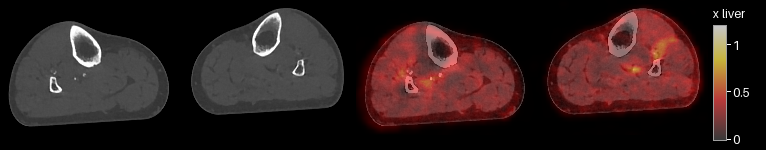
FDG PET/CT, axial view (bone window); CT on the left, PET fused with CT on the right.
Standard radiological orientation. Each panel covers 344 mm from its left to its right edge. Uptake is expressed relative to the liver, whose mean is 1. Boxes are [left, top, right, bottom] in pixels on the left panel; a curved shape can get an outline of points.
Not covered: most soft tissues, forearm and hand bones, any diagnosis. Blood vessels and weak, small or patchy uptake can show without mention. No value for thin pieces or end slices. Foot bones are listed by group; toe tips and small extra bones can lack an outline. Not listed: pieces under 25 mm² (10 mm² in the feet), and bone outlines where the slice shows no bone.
Lower legs.
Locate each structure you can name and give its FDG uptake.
The left fibula is at [293, 60, 304, 76]. The right fibula is at [49, 75, 62, 92]. The left tibia is at [253, 12, 281, 56], mean uptake 0.1 times the liver's. Right tibia, [69, 24, 101, 68], mean uptake 0.2 times the liver's.